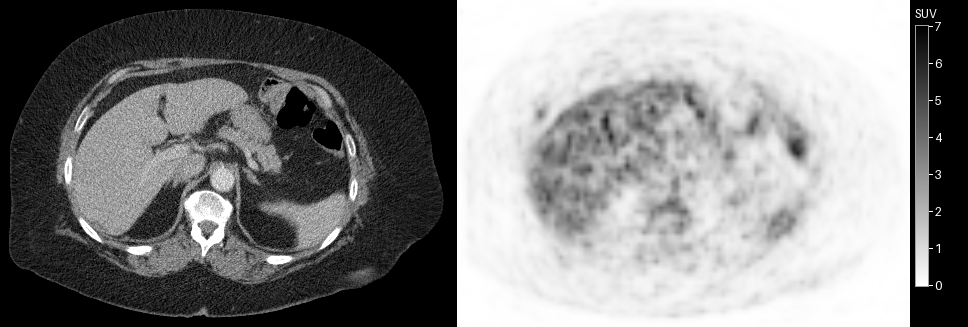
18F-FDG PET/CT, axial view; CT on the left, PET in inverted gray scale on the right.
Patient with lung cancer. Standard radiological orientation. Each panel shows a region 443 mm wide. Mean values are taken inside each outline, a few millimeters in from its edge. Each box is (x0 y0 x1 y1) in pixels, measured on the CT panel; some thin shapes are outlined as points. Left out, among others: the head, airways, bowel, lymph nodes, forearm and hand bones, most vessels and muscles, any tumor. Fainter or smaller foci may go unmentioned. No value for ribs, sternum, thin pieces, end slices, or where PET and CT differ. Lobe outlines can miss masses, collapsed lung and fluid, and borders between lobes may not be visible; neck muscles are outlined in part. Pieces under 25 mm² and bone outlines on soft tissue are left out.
The slice passes through the abdomen.
Left adrenal gland at (244 169 259 183). Right adrenal gland: (166 177 182 188). The liver is at (73 78 248 234), SUVmean 3.2. Pancreas outline 223,127 231,127 249,140 274,147 282,163 280,173 269,173 255,154 246,153 231,140 221,137: SUVmean 2.2, below the liver. Spleen (275 190 345 248): SUVmean 2.1, below the liver. Stomach (230 104 269 140): SUVmean 3.1; in or next to it: peak SUV 5.3 in this picture. The aorta is at (210 167 234 191), SUVmean 2.3, below the liver. Inferior vena cava, (175 160 203 180), SUVmean 2.4, below the liver. Portal and splenic vein, (150 144 188 165) and (247 158 259 171), SUVmean 2.0, below the liver. The left deep back muscles are at (209 243 263 279), SUVmean 1.1. Right deep back muscles (136 238 199 273): SUVmean 1.1. Vertebrae (parts of two levels), (189 190 231 236) and (192 224 200 234) and (193 235 220 254), SUVmean 2.3. Right ribs at (75 110 86 129) and (64 160 71 183) and (79 220 102 242) and (129 246 151 254). The left ribs are at (347 135 354 156) and (350 180 356 200) and (318 229 339 250) and (266 257 289 263).
There is increased uptake outside the named organs at (334 141 344 155) (peak SUV 5.9 in this picture).